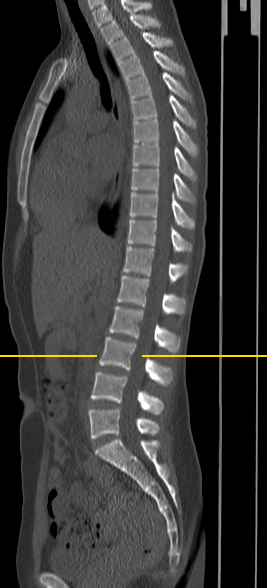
The yellow line on this side view shows where the following axial slice lies.
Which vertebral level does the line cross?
The slice is at L3.
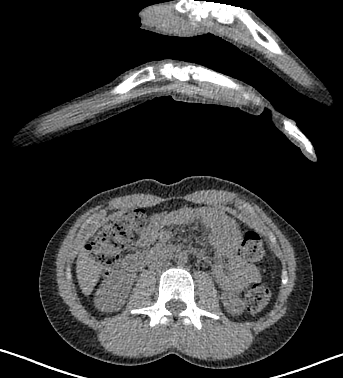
Axial CT, soft-tissue window.
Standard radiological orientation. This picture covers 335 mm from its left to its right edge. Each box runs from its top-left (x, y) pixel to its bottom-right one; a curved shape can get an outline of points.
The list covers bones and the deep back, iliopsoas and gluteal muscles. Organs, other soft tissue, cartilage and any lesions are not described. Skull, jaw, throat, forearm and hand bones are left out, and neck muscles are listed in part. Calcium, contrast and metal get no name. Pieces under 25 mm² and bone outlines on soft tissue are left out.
[{"structure": "part of L2", "location": "(160, 317) to (169, 323) and (183, 318) to (189, 323)"}, {"structure": "L3 vertebra", "location": "outline (170, 269) (181, 269) (190, 275) (195, 307) (216, 317) (200, 314) (201, 327) (197, 328) (187, 314) (182, 314) (188, 306) (178, 297) (165, 301) (164, 308) (169, 314) (162, 314) (152, 327) (149, 314) (131, 313) (136, 309) (150, 308) (159, 300) (160, 278)"}, {"structure": "left deep back muscles", "location": "(182, 320) to (249, 357)"}, {"structure": "right deep back muscles", "location": "(102, 318) to (169, 354)"}, {"structure": "left psoas", "location": "(196, 272) to (218, 308)"}, {"structure": "right psoas", "location": "(131, 271) to (156, 305)"}]